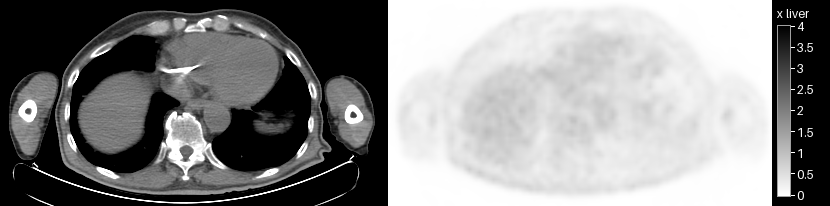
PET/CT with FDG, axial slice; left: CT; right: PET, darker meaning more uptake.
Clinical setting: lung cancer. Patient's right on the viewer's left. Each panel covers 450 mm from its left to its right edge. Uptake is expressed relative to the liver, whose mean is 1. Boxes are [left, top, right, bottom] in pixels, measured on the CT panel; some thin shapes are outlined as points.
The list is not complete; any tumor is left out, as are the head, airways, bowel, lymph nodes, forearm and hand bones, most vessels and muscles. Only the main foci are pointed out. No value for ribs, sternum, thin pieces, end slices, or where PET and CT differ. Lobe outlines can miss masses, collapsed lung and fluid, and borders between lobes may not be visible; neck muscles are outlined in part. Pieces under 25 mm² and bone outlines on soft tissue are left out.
Level of the lung bases and upper abdomen.
Liver [81, 77, 146, 148]: mean uptake on this slice 0.8 times the whole liver's mean. The left lower lobe is at [212, 71, 310, 170], mean uptake 0.3 times the liver's. The right lower lobe is at outline 89,63 132,68 104,76 78,102 75,111 78,132 84,142 98,153 118,154 132,148 143,138 145,121 154,94 165,94 178,102 167,108 162,115 162,134 156,151 137,170 125,173 93,164 75,142 70,126 72,89 81,71, mean uptake 0.5 times the liver's. Right middle lobe [90, 36, 156, 70]: mean uptake 0.3 times the liver's. Left upper lobe: [284, 58, 297, 74]. Myocardium, outline 250,40 263,41 275,50 279,60 277,76 268,92 257,101 242,106 228,105 211,92 207,84 209,70 223,55, mean uptake 0.6 times the liver's. Right atrium at [161, 58, 187, 79]. Left ventricle [221, 46, 272, 96]: mean uptake 0.6 times the liver's. The right ventricle is at [173, 31, 249, 82], mean uptake 0.7 times the liver's. Aorta, [204, 103, 230, 133], mean uptake 0.8 times the liver's. The left deep back muscles are at [190, 167, 237, 183], mean uptake 0.3 times the liver's. Right deep back muscles [135, 166, 179, 184]: mean uptake 0.4 times the liver's. The left humerus is at [345, 104, 362, 123], mean uptake 0.2 times the liver's. The right humerus is at [19, 100, 36, 121], mean uptake 0.2 times the liver's. Sternum at [185, 23, 203, 31]. Vertebrae (parts of two levels) [166, 113, 205, 159] and [172, 159, 196, 176]: mean uptake 0.7 times the liver's. Right ribs at [91, 44, 108, 57] and [68, 71, 78, 86] and [65, 104, 69, 119] and [68, 135, 75, 151] and [156, 143, 166, 161] and [97, 167, 118, 178]. The left ribs are at [262, 33, 271, 39] and [287, 52, 299, 66] and [308, 83, 315, 98] and [308, 117, 312, 131] and [297, 143, 307, 157] and [205, 144, 226, 168] and [257, 169, 277, 177].